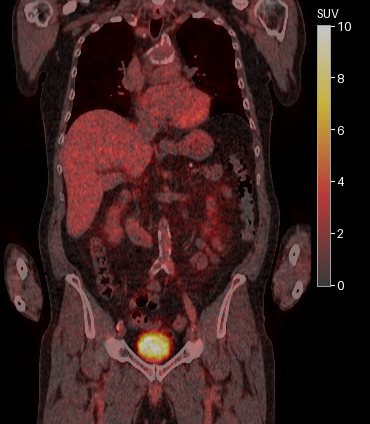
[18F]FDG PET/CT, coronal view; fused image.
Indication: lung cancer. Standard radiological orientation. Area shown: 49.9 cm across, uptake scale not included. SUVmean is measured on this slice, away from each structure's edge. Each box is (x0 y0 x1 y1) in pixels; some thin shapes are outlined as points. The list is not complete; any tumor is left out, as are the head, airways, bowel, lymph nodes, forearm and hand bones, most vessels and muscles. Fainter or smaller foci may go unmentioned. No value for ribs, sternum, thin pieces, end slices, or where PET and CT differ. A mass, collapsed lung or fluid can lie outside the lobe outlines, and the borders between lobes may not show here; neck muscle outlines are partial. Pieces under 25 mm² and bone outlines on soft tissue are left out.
The plane lies in the middle of the trunk.
Urinary bladder (138 336 168 361): peak above SUV 10, the top of the scale. Left kidney: (205 197 213 213) and (204 225 208 232). The right kidney is at (104 208 121 241). The liver is at (62 111 152 237), SUVmean 2.4. Left lower lobe: outline 225,109 243,111 243,113 245,114 246,121 241,115 238,115 237,113 213,113 215,113 216,111 224,111. The right lower lobe is at outline 79,94 88,94 89,96 106,99 119,109 128,109 128,112 125,115 121,115 107,108 94,108 77,115 66,128 72,113 74,98, SUVmean 0.6. The right middle lobe is at (75 79 129 108), SUVmean 0.7. Left upper lobe (176 19 242 112): SUVmean 0.6. Right upper lobe, (76 23 133 83), SUVmean 0.5. Pancreas, (200 165 222 181), SUVmean 1.2. Stomach (165 129 213 158): SUVmean 1.8. The myocardium is at outline 186,88 196,88 207,96 209,101 208,112 199,125 190,128 176,128 171,125 171,120 189,122 199,112 199,101 192,95 185,95 183,92, SUVmean 2.7. The left atrium is at (145 84 182 117), SUVmean 2.0. Right atrium, (136 101 156 125), SUVmean 1.5. Left ventricle, (172 94 198 121), SUVmean 2.7. The aorta is at (157 216 170 264) and (149 45 172 63), SUVmean 1.7. Left common iliac artery at (163 263 172 273). The left external iliac artery is at (191 323 194 327). Right common iliac artery: (149 263 162 277). The right external iliac artery is at (116 321 121 329). Left external iliac or femoral vein: (186 326 194 339). Right external iliac vein: (117 325 125 337). The inferior vena cava is at (136 120 157 149) and (133 165 142 175), SUVmean 1.3. Portal and splenic vein at (190 167 199 172) and (98 167 102 168). Pulmonary artery (148 64 178 82): SUVmean 2.0. Left gluteus medius, (235 291 254 344), SUVmean 0.9. The right gluteus medius is at (58 296 72 337), SUVmean 0.9. The left gluteus minimus is at (227 296 240 352), SUVmean 0.9. The right gluteus minimus is at (70 287 82 337), SUVmean 0.9. Left iliopsoas, (197 283 229 380), SUVmean 0.9. Right iliopsoas (86 293 114 340) and (80 362 99 380): SUVmean 0.9. Left hip bone, outline 197,340 201,341 201,346 203,347 199,355 193,357 190,361 182,361 173,367 159,382 157,380 157,366 168,362 172,356 181,350 186,341, SUVmean 1.4. Left ilium, outline 235,274 242,274 245,279 235,287 229,296 224,325 225,331 222,337 216,337 219,311, SUVmean 1.5. Right hip bone, outline 108,338 125,341 126,346 134,355 138,356 145,364 153,366 153,380 149,380 143,372 136,369 129,361 120,361 108,354 105,346, SUVmean 1.1. The right ilium is at outline 66,274 75,274 79,280 79,286 86,296 92,313 93,337 87,337 85,333 82,298 77,289 65,279, SUVmean 1.2. The right clavicle is at (79 0 87 3). Left humerus, (254 0 287 40), SUVmean 0.7. Right humerus (24 0 51 27): SUVmean 0.6. The left scapula is at (232 0 247 8), SUVmean 1.3. Right scapula (63 0 76 14): SUVmean 1.1. Vertebra at (152 0 163 3). Right ribs: (110 17 120 22) and (90 24 98 31) and (77 38 83 42) and (75 49 79 55) and (72 68 76 76) and (69 90 73 98) and (65 113 69 121) and (58 133 62 142) and (57 165 61 173) and (59 191 62 200). The left ribs are at (192 13 203 18) and (214 19 222 23) and (229 30 234 37) and (232 43 237 50) and (235 58 240 68) and (238 79 243 87) and (243 99 248 110) and (249 118 254 128) and (255 144 258 155) and (257 173 259 183).